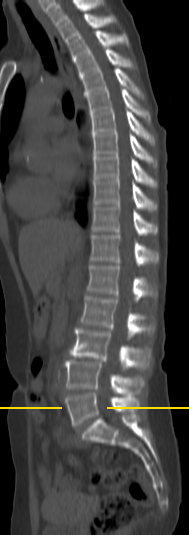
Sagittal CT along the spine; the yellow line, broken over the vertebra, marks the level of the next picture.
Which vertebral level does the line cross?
The line runs through the body of L5.
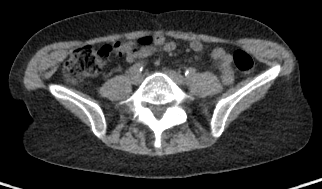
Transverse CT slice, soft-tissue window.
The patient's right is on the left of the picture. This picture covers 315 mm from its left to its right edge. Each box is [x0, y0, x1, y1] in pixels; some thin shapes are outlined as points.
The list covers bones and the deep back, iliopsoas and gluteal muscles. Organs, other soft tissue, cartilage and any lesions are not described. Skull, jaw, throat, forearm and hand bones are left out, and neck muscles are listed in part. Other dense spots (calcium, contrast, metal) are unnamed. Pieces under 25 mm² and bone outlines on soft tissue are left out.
On this slice:
L5 vertebra: outline 156,73 165,75 189,97 164,103 139,102 157,121 168,110 182,120 160,132 158,146 155,146 155,132 150,125 135,110 120,103 131,97 146,78
Left ilium: outline 276,65 279,66 277,74 242,97 229,111 220,134 214,136 211,122 218,103
Right ilium: outline 51,85 95,104 104,119 103,134 97,136 84,111 73,102 54,95 49,88
Left deep back muscles: [164, 126, 208, 153]
Right deep back muscles: [108, 119, 152, 154]
Left gluteus medius: outline 263,86 268,87 266,95 229,121 234,107 245,96
Right gluteus medius: [59, 100, 87, 123]
Left psoas: [187, 73, 219, 95]
Left iliacus: [222, 87, 237, 97]
Right psoas: [101, 75, 132, 99]